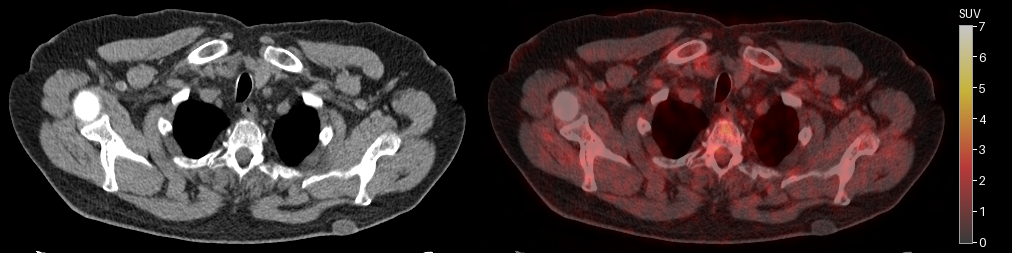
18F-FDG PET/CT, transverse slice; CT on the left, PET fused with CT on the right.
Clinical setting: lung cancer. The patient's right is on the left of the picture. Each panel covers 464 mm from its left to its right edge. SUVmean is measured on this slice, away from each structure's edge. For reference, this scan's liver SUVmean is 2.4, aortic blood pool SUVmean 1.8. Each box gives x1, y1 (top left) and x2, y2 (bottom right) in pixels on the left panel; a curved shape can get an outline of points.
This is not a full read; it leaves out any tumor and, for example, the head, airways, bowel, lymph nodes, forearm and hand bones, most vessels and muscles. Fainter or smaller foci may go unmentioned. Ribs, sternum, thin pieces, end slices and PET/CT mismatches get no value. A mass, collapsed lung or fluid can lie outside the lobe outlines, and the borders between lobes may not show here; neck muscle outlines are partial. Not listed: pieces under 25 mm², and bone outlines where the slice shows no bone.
Level of the thoracic inlet.
Outlined structures:
- Left upper lobe: x1=273 y1=107 x2=318 y2=163; SUVmean 0.6, well below the liver
- Right upper lobe: x1=174 y1=103 x2=226 y2=157; SUVmean 0.5, well below the liver
- Left thyroid lobe: x1=246 y1=58 x2=269 y2=87; SUVmean 1.3, below the liver
- Left deep back muscles: x1=245 y1=170 x2=273 y2=199; SUVmean 1.1
- Right deep back muscles: x1=202 y1=167 x2=235 y2=195; SUVmean 1.0
- Left clavicle: x1=264 y1=47 x2=301 y2=71; SUVmean 1.5
- Right clavicle: x1=188 y1=40 x2=226 y2=63; SUVmean 1.6
- Right humerus: x1=74 y1=91 x2=100 y2=122; SUVmean 0.7
- Left scapula: outline 385,134 397,137 398,147 394,153 376,160 374,171 364,186 369,200 366,204 355,202 360,183 356,175 347,178 331,175 302,187 303,181 314,175 335,170 344,172 356,166 369,147; SUVmean 1.5
- Right scapula: outline 100,113 107,116 111,129 125,146 150,165 118,159 114,166 115,191 104,188 106,172 101,162 101,145 81,131 84,123; SUVmean 1.4
- Vertebrae (parts of two levels): x1=228 y1=121 x2=261 y2=151 and outline 231,147 235,149 233,157 239,169 244,170 250,166 254,152 259,152 262,160 241,175 233,166 219,165 211,168 213,159 224,155 and x1=260 y1=164 x2=276 y2=177; SUVmean 2.3
- Right ribs: x1=173 y1=90 x2=189 y2=105 and x1=159 y1=118 x2=172 y2=134 and outline 225,142 225,147 209,163 204,165 183,166 174,160 174,158 202,158 221,149
- Left ribs: x1=303 y1=93 x2=321 y2=106 and x1=319 y1=127 x2=330 y2=145 and x1=274 y1=166 x2=298 y2=177